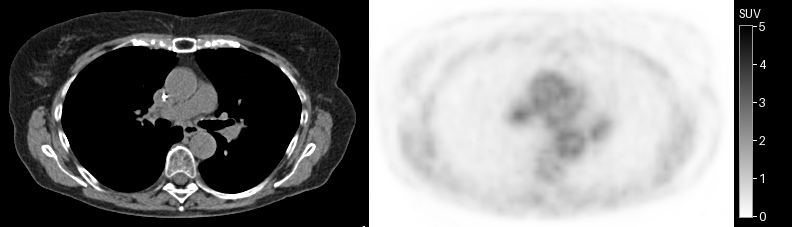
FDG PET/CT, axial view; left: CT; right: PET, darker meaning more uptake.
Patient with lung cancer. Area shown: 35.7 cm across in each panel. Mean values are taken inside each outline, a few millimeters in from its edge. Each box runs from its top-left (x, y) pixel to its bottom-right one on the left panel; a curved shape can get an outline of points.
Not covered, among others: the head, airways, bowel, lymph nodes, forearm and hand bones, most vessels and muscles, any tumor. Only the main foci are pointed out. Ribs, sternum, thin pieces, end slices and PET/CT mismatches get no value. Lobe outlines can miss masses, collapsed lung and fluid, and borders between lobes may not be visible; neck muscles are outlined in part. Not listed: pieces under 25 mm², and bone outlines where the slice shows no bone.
Chest.
Outlined structures:
- Left lower lobe: (199, 133) to (281, 192); SUVmean 0.5
- Right lower lobe: (81, 127) to (181, 190); SUVmean 0.5
- Left upper lobe: (196, 48) to (300, 153); SUVmean 0.4
- Right upper lobe: (62, 47) to (177, 160); SUVmean 0.4
- Aorta: (165, 67) to (197, 98) and (190, 131) to (217, 160); SUVmean 2.0
- Pulmonary artery: (161, 82) to (217, 120) and (227, 127) to (240, 138); SUVmean 1.7
- Left deep back muscles: (187, 193) to (215, 207); SUVmean 0.9
- Right deep back muscles: (148, 193) to (175, 207); SUVmean 1.2
- Left scapula: (275, 143) to (315, 185)
- Right scapula: (42, 145) to (85, 185)
- Sternum: (168, 38) to (199, 52)
- Vertebra: (165, 147) to (195, 177) and (164, 186) to (197, 201); SUVmean 1.4
- Right ribs: (115, 41) to (133, 49) and (62, 76) to (75, 95) and (55, 105) to (61, 120) and (59, 131) to (69, 152) and (79, 167) to (103, 190)
- Left ribs: (237, 43) to (246, 50) and (281, 68) to (297, 86) and (298, 90) to (304, 101) and (301, 111) to (306, 124) and (285, 136) to (297, 157) and (196, 180) to (264, 198)